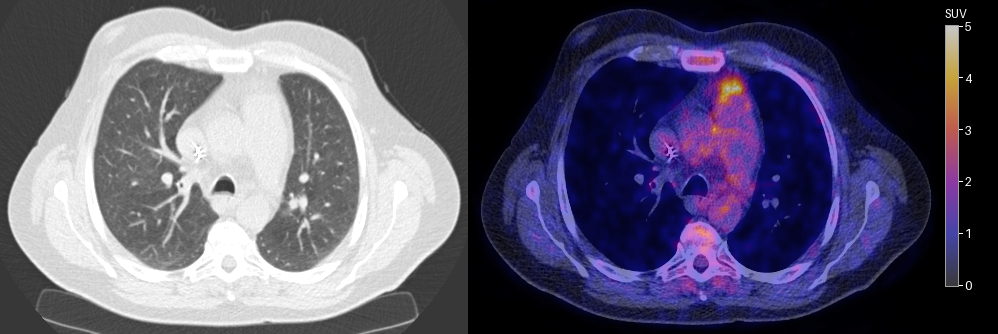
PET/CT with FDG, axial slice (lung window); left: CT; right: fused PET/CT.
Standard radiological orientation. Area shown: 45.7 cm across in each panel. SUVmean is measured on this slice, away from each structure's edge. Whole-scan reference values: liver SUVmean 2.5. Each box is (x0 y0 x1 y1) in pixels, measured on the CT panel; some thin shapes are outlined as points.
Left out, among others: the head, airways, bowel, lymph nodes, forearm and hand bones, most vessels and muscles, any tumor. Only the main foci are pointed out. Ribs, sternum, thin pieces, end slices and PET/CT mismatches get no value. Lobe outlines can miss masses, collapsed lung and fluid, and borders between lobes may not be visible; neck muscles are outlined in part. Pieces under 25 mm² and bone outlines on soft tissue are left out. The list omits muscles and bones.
The slice passes through the chest.
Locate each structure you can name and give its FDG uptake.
The left lower lobe is at (255 231 314 272), SUVmean 0.7, well below the liver. Right lower lobe at outline 208,229 204,250 193,262 173,270 162,268 184,256. The left upper lobe is at (262 72 359 264), SUVmean 0.7, well below the liver. The right upper lobe is at (94 59 222 268), SUVmean 0.6, well below the liver. The aorta is at (206 116 242 153) and (237 196 270 228), SUVmean 1.9, below the liver. Pulmonary artery (245 102 282 187): SUVmean 1.8, below the liver.